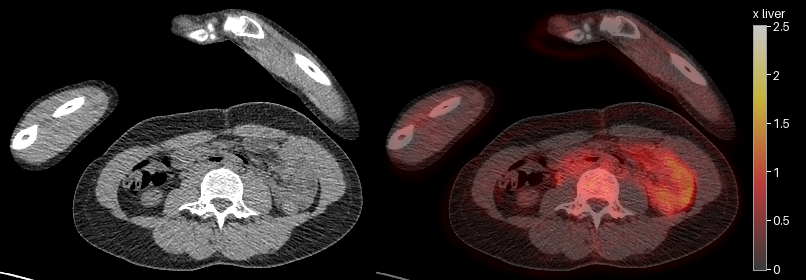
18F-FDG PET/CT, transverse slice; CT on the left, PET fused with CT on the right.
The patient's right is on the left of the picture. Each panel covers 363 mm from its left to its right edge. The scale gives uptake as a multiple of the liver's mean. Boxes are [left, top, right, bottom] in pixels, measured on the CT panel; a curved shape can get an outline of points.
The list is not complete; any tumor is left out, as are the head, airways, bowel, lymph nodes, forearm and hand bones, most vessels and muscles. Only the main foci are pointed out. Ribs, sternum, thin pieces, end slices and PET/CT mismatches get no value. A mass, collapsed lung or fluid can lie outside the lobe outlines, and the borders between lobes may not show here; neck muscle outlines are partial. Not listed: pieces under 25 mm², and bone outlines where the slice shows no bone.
The slice passes through the abdomen.
Structures:
Right kidney: [139, 190, 163, 207]
Aorta: [223, 153, 239, 167]
Left deep back muscles: [226, 220, 285, 257]; mean uptake 0.2 times the liver's
Right deep back muscles: [155, 215, 217, 257]; mean uptake 0.2 times the liver's
Left psoas: [244, 174, 269, 211]; mean uptake 0.2 times the liver's
Right psoas: [166, 175, 198, 211]; mean uptake 0.3 times the liver's
Vertebra: [179, 169, 257, 223]; mean uptake 0.9 times the liver's